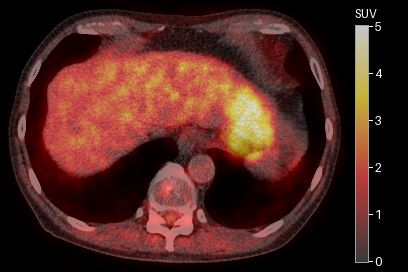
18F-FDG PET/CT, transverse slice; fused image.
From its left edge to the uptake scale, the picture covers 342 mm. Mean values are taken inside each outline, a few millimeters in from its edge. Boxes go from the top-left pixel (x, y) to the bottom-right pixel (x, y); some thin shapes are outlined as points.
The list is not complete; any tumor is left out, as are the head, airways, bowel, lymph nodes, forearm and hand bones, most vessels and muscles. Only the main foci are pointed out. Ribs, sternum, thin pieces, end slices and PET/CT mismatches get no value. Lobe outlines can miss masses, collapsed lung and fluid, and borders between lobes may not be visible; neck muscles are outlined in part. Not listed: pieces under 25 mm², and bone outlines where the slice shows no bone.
Level of the lung bases and upper abdomen.
Liver (44, 50) to (290, 174): SUVmean about 2.1. The left lower lobe is at outline (302, 84) (318, 85) (324, 119) (323, 151) (306, 191) (286, 214) (267, 223) (233, 228) (217, 221) (205, 204) (205, 193) (216, 175) (216, 164) (208, 150) (220, 150) (232, 156) (256, 181) (267, 184) (287, 181) (311, 146) (305, 96) (299, 88), SUVmean about 0.3, well below the liver. Right lower lobe, outline (47, 76) (49, 78) (47, 79) (46, 83) (44, 84) (44, 101) (46, 102) (46, 109) (44, 110) (43, 120) (39, 122) (39, 141) (43, 145) (44, 151) (49, 156) (50, 160) (53, 162) (53, 164) (55, 165) (56, 168) (60, 172) (64, 173) (65, 175) (72, 176) (73, 178) (78, 178) (79, 179) (92, 178) (93, 176) (101, 175) (102, 173) (107, 172) (108, 170) (112, 169) (114, 165) (118, 164) (119, 162) (121, 162) (125, 158) (127, 158) (128, 156) (132, 155) (133, 153) (135, 153) (137, 150) (141, 148) (142, 145) (147, 144) (148, 142) (156, 141) (157, 139) (172, 139) (175, 142) (175, 146) (176, 147) (176, 155) (175, 157) (168, 158) (167, 160) (165, 160) (156, 169) (156, 171) (153, 173) (152, 177) (150, 178) (149, 183) (147, 184) (146, 192) (144, 193) (143, 198) (141, 199) (140, 204) (136, 207) (135, 211) (131, 212) (129, 215) (127, 215) (124, 218) (122, 218) (121, 220) (117, 220) (116, 221) (91, 221) (90, 220) (82, 220) (81, 218) (74, 217) (73, 215) (67, 214) (63, 209) (60, 209) (56, 204) (54, 204) (50, 200) (50, 198) (45, 194) (44, 189) (40, 186) (39, 179) (37, 178) (36, 173) (34, 172) (33, 165) (31, 164) (30, 155) (28, 154) (27, 142) (25, 141) (25, 132) (27, 131) (27, 115) (28, 114) (28, 109) (30, 108) (30, 104) (31, 103) (31, 87) (33, 86) (33, 82) (36, 85) (43, 84) (44, 82) (46, 82) (47, 81), SUVmean about 0.4, well below the liver. The right middle lobe is at (34, 35) to (99, 84), SUVmean about 0.3, well below the liver. The left upper lobe is at (285, 42) to (317, 84). Spleen, (245, 147) to (281, 178), SUVmean about 1.4, below the liver. Stomach at (224, 121) to (241, 143). The aorta is at (188, 153) to (215, 181), SUVmean about 1.0, below the liver. Inferior vena cava: (144, 125) to (161, 134). Left deep back muscles (176, 230) to (246, 252): SUVmean about 1.2. The right deep back muscles are at (104, 226) to (164, 251), SUVmean about 1.2. Vertebrae (parts of two levels): (154, 162) to (192, 194) and (147, 192) to (167, 229) and (176, 204) to (195, 229) and outline (157, 226) (168, 230) (181, 227) (189, 230) (189, 232) (187, 234) (179, 232) (174, 235) (172, 251) (170, 251) (165, 248) (167, 238) (161, 232) (148, 231). Right ribs: (28, 61) to (39, 83) and (19, 115) to (24, 137) and (28, 169) to (39, 192) and (137, 209) to (142, 215) and (67, 216) to (92, 229). Left ribs: (310, 56) to (323, 88) and (325, 118) to (332, 137) and (311, 167) to (321, 189) and (196, 210) to (204, 221) and (254, 221) to (283, 235).